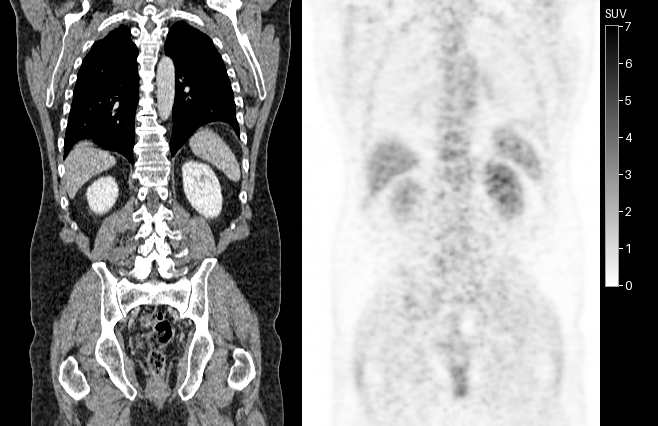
[18F]FDG PET/CT, coronal reformat; left: CT; right: PET, darker meaning more uptake.
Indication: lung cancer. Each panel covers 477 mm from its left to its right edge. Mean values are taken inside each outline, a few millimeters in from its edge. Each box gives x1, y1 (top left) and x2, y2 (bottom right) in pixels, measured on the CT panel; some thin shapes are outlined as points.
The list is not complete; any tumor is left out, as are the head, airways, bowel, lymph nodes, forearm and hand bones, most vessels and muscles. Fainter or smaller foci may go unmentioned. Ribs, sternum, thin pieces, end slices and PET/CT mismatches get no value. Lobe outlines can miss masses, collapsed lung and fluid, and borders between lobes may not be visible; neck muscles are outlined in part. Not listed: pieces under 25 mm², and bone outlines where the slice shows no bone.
The plane lies in the back part of the trunk.
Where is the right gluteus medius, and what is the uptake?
At x1=58 y1=268 x2=99 y2=359; SUVmean 0.7.
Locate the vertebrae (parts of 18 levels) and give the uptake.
At x1=147 y1=0 x2=151 y2=1 and x1=144 y1=6 x2=155 y2=14 and x1=125 y1=9 x2=146 y2=23 and x1=151 y1=9 x2=172 y2=23 and x1=138 y1=24 x2=160 y2=44 and x1=139 y1=45 x2=158 y2=59 and x1=139 y1=60 x2=156 y2=74 and x1=140 y1=73 x2=153 y2=87 and x1=141 y1=88 x2=151 y2=100 and x1=139 y1=103 x2=151 y2=113 and x1=140 y1=116 x2=160 y2=128 and x1=137 y1=131 x2=164 y2=145 and x1=137 y1=148 x2=168 y2=164 and x1=135 y1=167 x2=168 y2=185 and x1=157 y1=186 x2=166 y2=198 and x1=138 y1=188 x2=146 y2=200 and x1=133 y1=205 x2=172 y2=234 and outline 162,221 165,221 170,231 179,231 179,239 165,234 163,236 163,254 157,249 155,241 152,242 150,249 144,254 143,246 145,240 153,233 159,238 161,237 and x1=134 y1=225 x2=144 y2=237 and outline 166,242 171,251 164,255 164,258 167,259 166,264 160,267 158,261 153,258 148,267 144,269 137,255 146,259 152,251 155,251 161,257 165,252 and x1=137 y1=246 x2=142 y2=252 and x1=176 y1=250 x2=187 y2=256 and x1=127 y1=257 x2=149 y2=277 and x1=158 y1=259 x2=186 y2=277; SUVmean 1.8.
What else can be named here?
Left upper lobe: outline 176,23 188,24 212,41 212,46 219,54 226,74 219,70 203,53 194,52 177,38 168,35 169,30; SUVmean 0.5
Right deep back muscles: x1=126 y1=0 x2=144 y2=12 and x1=120 y1=251 x2=130 y2=264; SUVmean 1.0
Right kidney: x1=86 y1=176 x2=117 y2=213; SUVmean 2.0
Left gluteus minimus: x1=214 y1=332 x2=226 y2=342
Right gluteus maximus: x1=53 y1=328 x2=60 y2=344
Right lower lobe: x1=64 y1=69 x2=137 y2=162; SUVmean 0.6
Left ribs: outline 176,9 183,11 184,13 190,13 191,15 194,15 199,19 202,25 194,22 193,20 188,20 187,18 174,16 and x1=161 y1=28 x2=166 y2=35 and x1=213 y1=38 x2=221 y2=48 and x1=223 y1=54 x2=229 y2=63 and x1=227 y1=69 x2=234 y2=76 and x1=232 y1=83 x2=238 y2=91 and x1=235 y1=98 x2=241 y2=106 and x1=237 y1=113 x2=242 y2=123 and x1=241 y1=133 x2=245 y2=144 and x1=243 y1=160 x2=247 y2=172 and x1=239 y1=191 x2=245 y2=202 and x1=231 y1=223 x2=234 y2=228
Left gluteus medius: x1=209 y1=266 x2=254 y2=348; SUVmean 0.8
Left femur: x1=228 y1=349 x2=254 y2=389; SUVmean 0.5
Right femur: x1=59 y1=357 x2=88 y2=399; SUVmean 0.6
Right scapula: outline 83,0 87,0 88,2 88,8 87,8 85,12 84,12 83,14 81,15 80,18 78,19 77,22 72,22 70,24 66,32 66,35 64,36 64,40 63,41 63,50 59,58 58,65 56,66 56,68 53,73 53,78 52,79 52,91 53,92 53,98 52,99 52,102 50,106 48,106 48,105 46,104 46,98 47,97 47,92 49,89 49,86 51,83 51,79 53,76 53,71 56,67 57,60 62,50 62,41 64,37 64,34 65,33 65,13 66,13 67,11 70,11 71,13 80,13 82,10 82,4 83,3; SUVmean 1.2
Left lower lobe: x1=164 y1=36 x2=238 y2=155; SUVmean 0.6
Sacrum: x1=117 y1=278 x2=190 y2=314; SUVmean 1.2
Aorta: x1=156 y1=56 x2=174 y2=119; SUVmean 1.8
Right ribs: outline 119,13 124,15 124,18 121,18 116,22 108,23 102,29 98,29 103,21 112,15 118,15 and x1=131 y1=28 x2=138 y2=35 and x1=135 y1=39 x2=137 y2=44 and x1=82 y1=41 x2=92 y2=52 and x1=74 y1=58 x2=81 y2=68 and x1=70 y1=75 x2=75 y2=83 and x1=65 y1=90 x2=71 y2=98 and x1=64 y1=103 x2=69 y2=113 and x1=61 y1=120 x2=66 y2=130 and x1=58 y1=139 x2=63 y2=151 and x1=58 y1=165 x2=63 y2=175 and x1=61 y1=197 x2=67 y2=207 and x1=71 y1=221 x2=76 y2=228
Right upper lobe: x1=73 y1=26 x2=137 y2=95; SUVmean 0.6
Left hip bone: x1=178 y1=257 x2=215 y2=401; SUVmean 1.0
Right gluteus minimus: x1=78 y1=342 x2=92 y2=356
Liver: x1=65 y1=143 x2=114 y2=198; SUVmean 2.4
Left scapula: outline 207,0 239,0 240,7 235,9 237,27 240,32 244,32 248,39 249,46 259,66 263,89 265,90 264,97 261,98 259,95 252,68 241,48 233,24 227,16 216,8 209,7; SUVmean 0.9
Left kidney: x1=181 y1=161 x2=221 y2=217; SUVmean 2.9
Right ilium, acetabulum and ischium: outline 93,263 104,263 106,269 116,280 114,296 121,316 114,323 111,331 120,349 124,374 135,390 133,399 126,397 120,388 115,386 107,370 96,359 96,342 100,339 102,333 100,320 102,289 100,276 96,273; SUVmean 1.0
Left deep back muscles: x1=156 y1=0 x2=172 y2=8; SUVmean 1.3
Spleen: x1=189 y1=129 x2=240 y2=181; SUVmean 2.1
Increased uptake in or close to the left kidney lies at x1=191 y1=175 x2=196 y2=179, x1=198 y1=178 x2=205 y2=183 and x1=199 y1=197 x2=201 y2=202; brightest of these: peak SUV 5.0 in this picture.